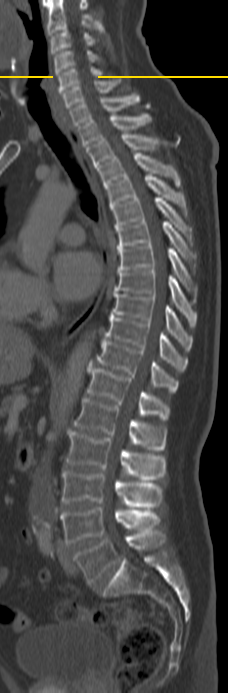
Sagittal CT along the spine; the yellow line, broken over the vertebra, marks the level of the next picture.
The line crosses the C5 vertebral body.
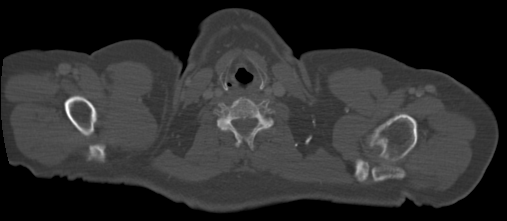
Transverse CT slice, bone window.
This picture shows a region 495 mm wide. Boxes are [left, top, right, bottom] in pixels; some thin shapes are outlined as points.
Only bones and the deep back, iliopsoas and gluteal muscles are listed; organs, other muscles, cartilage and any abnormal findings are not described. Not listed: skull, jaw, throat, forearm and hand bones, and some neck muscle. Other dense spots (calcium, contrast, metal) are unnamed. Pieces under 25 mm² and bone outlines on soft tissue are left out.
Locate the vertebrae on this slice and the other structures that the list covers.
[{"structure": "C5", "location": "[214, 97, 274, 147]"}, {"structure": "left clavicle", "location": "[355, 160, 369, 180]"}, {"structure": "left humerus", "location": "[369, 113, 417, 162]"}, {"structure": "right humerus", "location": "[64, 95, 97, 137]"}, {"structure": "left scapula", "location": "[371, 157, 404, 180]"}, {"structure": "right scapula", "location": "[88, 144, 104, 161]"}]